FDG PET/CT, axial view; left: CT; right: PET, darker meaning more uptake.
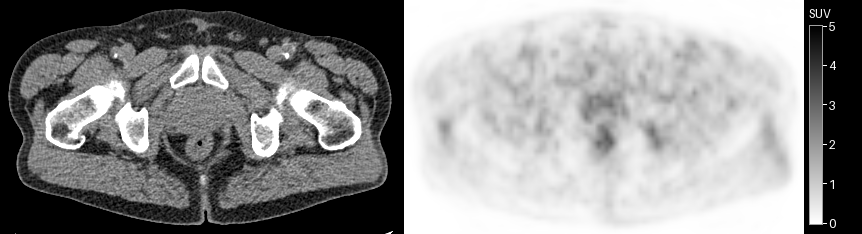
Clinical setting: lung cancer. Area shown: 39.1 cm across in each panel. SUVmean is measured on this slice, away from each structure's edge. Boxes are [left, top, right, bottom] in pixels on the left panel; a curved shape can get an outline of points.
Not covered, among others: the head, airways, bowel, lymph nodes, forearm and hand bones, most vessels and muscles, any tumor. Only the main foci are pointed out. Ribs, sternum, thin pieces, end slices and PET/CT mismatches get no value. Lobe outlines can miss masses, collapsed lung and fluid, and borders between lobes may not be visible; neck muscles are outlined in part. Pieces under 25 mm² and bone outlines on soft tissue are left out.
Pelvis.
Left femoral artery at [282, 45, 294, 58]. Right femoral artery: [111, 46, 120, 56]. Left femoral vein at [270, 48, 278, 56]. The right femoral vein is at [122, 46, 132, 56]. The left gluteus maximus is at [222, 148, 374, 205], SUVmean 0.6. The right gluteus maximus is at [34, 150, 186, 205], SUVmean 0.5. Left iliopsoas [296, 62, 327, 92]: SUVmean 1.0. The right iliopsoas is at [74, 56, 110, 81], SUVmean 1.0. Left ischium, [250, 111, 281, 156], SUVmean 1.3. The left pubic body is at [202, 54, 227, 88], SUVmean 1.4. Right ischium [118, 108, 147, 152]: SUVmean 1.2. Right pubic bone [170, 54, 198, 88]: SUVmean 1.6. The left femur is at [274, 81, 360, 149], SUVmean 0.7. Right femur [45, 78, 125, 149]: SUVmean 0.8.